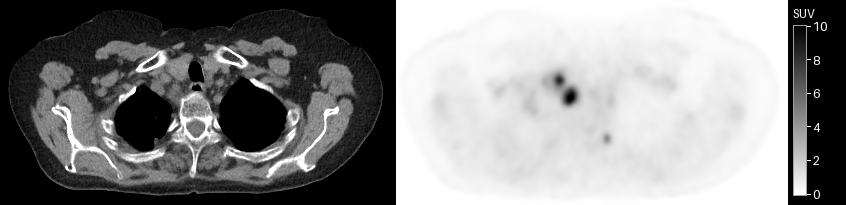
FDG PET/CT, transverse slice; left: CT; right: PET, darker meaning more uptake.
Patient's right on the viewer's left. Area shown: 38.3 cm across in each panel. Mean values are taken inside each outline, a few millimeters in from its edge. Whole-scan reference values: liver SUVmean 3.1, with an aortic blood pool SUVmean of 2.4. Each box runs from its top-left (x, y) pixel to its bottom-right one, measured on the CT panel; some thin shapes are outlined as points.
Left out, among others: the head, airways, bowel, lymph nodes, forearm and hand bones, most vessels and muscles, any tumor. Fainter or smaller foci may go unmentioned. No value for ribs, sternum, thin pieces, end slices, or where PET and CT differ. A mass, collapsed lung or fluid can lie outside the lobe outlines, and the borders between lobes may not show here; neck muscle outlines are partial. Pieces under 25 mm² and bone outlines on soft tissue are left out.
Lower neck and top of the chest.
| Structure | Location | Uptake |
|---|---|---|
| upper lobe of the left lung | (220, 79) to (284, 150) | mean SUV 0.6, well below the liver |
| upper lobe of the right lung | (116, 87) to (170, 148) | mean SUV 1.3, below the liver |
| left lobe of the thyroid | (203, 59) to (217, 82) | - |
| right lobe of the thyroid | (169, 54) to (192, 80) | mean SUV 1.2, well below the liver |
| left paraspinal muscles | (199, 146) to (225, 171) | mean SUV 1.1 |
| right paraspinal muscles | (161, 144) to (189, 172) | mean SUV 0.9 |
| left clavicle | (216, 48) to (248, 67) | mean SUV 0.9 |
| right clavicle | (136, 53) to (164, 72) | - |
| left scapula | outline (336, 107) (338, 111) (326, 119) (324, 133) (305, 155) (305, 162) (312, 167) (310, 169) (305, 170) (292, 161) (282, 163) (268, 174) (269, 169) (278, 161) (302, 153) (321, 133) (325, 110) | - |
| right scapula | outline (56, 104) (70, 111) (72, 129) (80, 142) (100, 148) (115, 167) (100, 152) (79, 150) (73, 158) (74, 170) (66, 168) (70, 163) (71, 147) (67, 125) (52, 109) | - |
| vertebrae (parts of two levels) | (179, 95) to (211, 120) and outline (181, 122) (194, 138) (201, 135) (206, 122) (221, 137) (219, 141) (207, 142) (200, 148) (193, 175) (190, 174) (193, 164) (190, 147) (183, 141) (169, 141) | mean SUV 1.6 |
| right ribs | (119, 89) to (134, 102) and (103, 121) to (113, 133) and (169, 121) to (177, 129) and (106, 139) to (116, 148) and (126, 152) to (160, 161) | - |
| left ribs | (251, 80) to (271, 92) and (287, 111) to (297, 125) and (213, 119) to (219, 128) and (285, 130) to (294, 141) and (227, 149) to (280, 161) | - |
There is a focus of increased uptake in the lower neck or upper chest, right of the midline, next to the upper lobe of the right lung and the spine (peak above the display maximum of SUV 10), at (157, 73) to (182, 105).